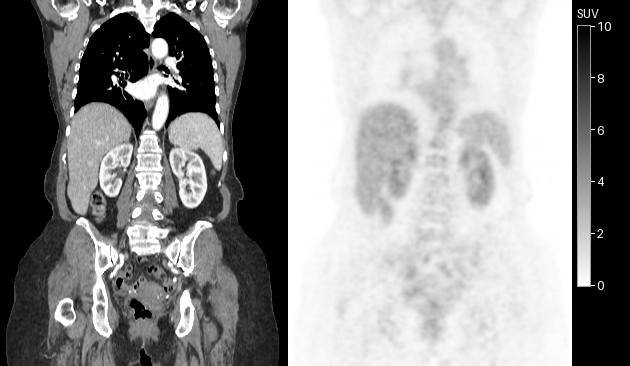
FDG PET/CT, coronal reformat; left: CT; right: PET, darker meaning more uptake.
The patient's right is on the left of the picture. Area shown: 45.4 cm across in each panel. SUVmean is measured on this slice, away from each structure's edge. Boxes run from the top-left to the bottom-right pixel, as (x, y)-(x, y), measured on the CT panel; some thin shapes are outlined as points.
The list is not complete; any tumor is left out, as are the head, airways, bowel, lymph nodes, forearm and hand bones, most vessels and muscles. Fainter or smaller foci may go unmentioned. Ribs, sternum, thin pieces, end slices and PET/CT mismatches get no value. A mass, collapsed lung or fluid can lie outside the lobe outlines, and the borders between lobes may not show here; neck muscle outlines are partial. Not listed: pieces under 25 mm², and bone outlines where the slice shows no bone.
The plane lies in the middle of the trunk.
Left kidney, (169, 148)-(206, 207), SUVmean about 3.3, similar to the liver. The right kidney is at (99, 143)-(132, 196), SUVmean about 3.4, above the liver. The liver is at (67, 103)-(130, 213), SUVmean about 2.9. Left lower lobe (166, 73)-(218, 127): SUVmean about 0.7, well below the liver. The right lower lobe is at (75, 68)-(145, 134) and (118, 53)-(147, 82) and (125, 75)-(127, 78), SUVmean about 0.7, well below the liver. Left upper lobe, (153, 13)-(212, 74), SUVmean about 0.6, well below the liver. Right upper lobe, (79, 13)-(149, 70), SUVmean about 0.6, well below the liver. Spleen, (169, 113)-(222, 168), SUVmean about 2.3, below the liver. Left atrium: (132, 81)-(154, 97). Aorta (151, 92)-(168, 129) and (151, 39)-(166, 59): SUVmean about 2.5, similar to the liver. The pulmonary artery is at (165, 58)-(177, 72). Left gluteus maximus (208, 267)-(236, 365): SUVmean about 0.7. Right gluteus maximus (50, 261)-(65, 288) and (61, 349)-(66, 359): SUVmean about 0.7. Left gluteus medius (195, 229)-(219, 284): SUVmean about 0.7. The right gluteus medius is at (57, 225)-(91, 297), SUVmean about 0.7. Left psoas, (163, 158)-(176, 209), SUVmean about 1.0. The right psoas is at (118, 163)-(133, 224), SUVmean about 0.7. Right iliacus: (92, 227)-(109, 241). Left ilium outline (198, 220) (208, 221) (210, 226) (202, 228) (194, 238) (192, 244) (193, 266) (186, 275) (183, 268) (177, 266) (181, 242) (183, 241) (183, 236) (187, 236) (192, 232): SUVmean about 1.6. Left hip bone, (175, 291)-(193, 337), SUVmean about 1.0. Right hip bone, outline (78, 218) (85, 218) (95, 237) (106, 246) (108, 244) (109, 248) (111, 266) (106, 267) (99, 276) (105, 289) (106, 322) (111, 330) (107, 337) (99, 333) (92, 320) (93, 287) (98, 279) (95, 269) (96, 250) (92, 236) (81, 224) (76, 222), SUVmean about 1.3. Sacrum (164, 238)-(179, 264) and (131, 244)-(161, 254) and (111, 248)-(117, 262): SUVmean about 1.6. Left clavicle at (186, 0)-(194, 8). Right clavicle: (96, 0)-(104, 5). Right femur (55, 298)-(74, 326): SUVmean about 0.5. Left humerus, (213, 0)-(239, 20), SUVmean about 0.6. Right humerus, (51, 0)-(78, 18), SUVmean about 0.6. The left scapula is at (200, 2)-(206, 10) and (219, 21)-(221, 25). Right scapula: (83, 0)-(89, 5) and (68, 15)-(75, 20). Vertebrae (parts of 10 levels) (134, 0)-(140, 1) and (153, 0)-(159, 3) and (133, 2)-(168, 18) and (140, 17)-(154, 31) and (144, 131)-(152, 132) and (137, 135)-(161, 151) and (134, 154)-(161, 170) and (137, 173)-(160, 187) and (137, 190)-(143, 198) and (155, 191)-(162, 202) and (132, 208)-(139, 217) and (153, 208)-(163, 219) and (127, 225)-(168, 243): SUVmean about 2.0. Right ribs: (110, 6)-(134, 16) and (92, 24)-(99, 31) and (84, 39)-(88, 46) and (78, 51)-(82, 57) and (75, 64)-(78, 70) and (73, 75)-(78, 82) and (73, 90)-(75, 97) and (70, 107)-(74, 115) and (66, 126)-(69, 136) and (62, 154)-(65, 162). The left ribs are at (166, 4)-(179, 12) and (190, 23)-(199, 29) and (204, 36)-(208, 42) and (209, 49)-(213, 55) and (212, 60)-(215, 68) and (214, 73)-(216, 82) and (214, 86)-(217, 95) and (216, 103)-(218, 113) and (220, 124)-(222, 134) and (223, 152)-(226, 160).
On PET there is increased uptake at (193, 169)-(197, 179), in or next to the left kidney (peak SUV 5.3 in this picture). Increased uptake in or close to the right kidney lies at (106, 171)-(108, 174); peak SUV 4.5 in this picture.